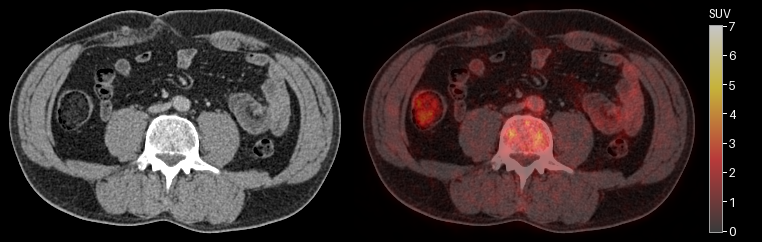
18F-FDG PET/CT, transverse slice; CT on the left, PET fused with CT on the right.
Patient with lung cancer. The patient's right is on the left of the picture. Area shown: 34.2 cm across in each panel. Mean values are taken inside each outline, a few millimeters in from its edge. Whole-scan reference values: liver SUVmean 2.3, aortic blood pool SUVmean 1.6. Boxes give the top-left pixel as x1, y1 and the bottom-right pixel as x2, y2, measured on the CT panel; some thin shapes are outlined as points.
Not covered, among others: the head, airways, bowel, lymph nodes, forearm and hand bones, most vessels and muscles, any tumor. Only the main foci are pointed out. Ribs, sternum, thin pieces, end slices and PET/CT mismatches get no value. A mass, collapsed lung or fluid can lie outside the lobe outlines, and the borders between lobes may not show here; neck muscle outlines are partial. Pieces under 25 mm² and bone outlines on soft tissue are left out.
Abdomen.
[{"structure": "aorta", "location": "x1=176 y1=97 x2=188 y2=109"}, {"structure": "inferior vena cava", "location": "x1=151 y1=103 x2=168 y2=112"}, {"structure": "left deep back muscles", "location": "x1=174 y1=174 x2=241 y2=219", "uptake": "SUVmean about 0.6"}, {"structure": "right deep back muscles", "location": "x1=99 y1=171 x2=164 y2=213", "uptake": "SUVmean about 0.7"}, {"structure": "left psoas", "location": "x1=199 y1=113 x2=236 y2=164", "uptake": "SUVmean about 0.7"}, {"structure": "right psoas", "location": "x1=108 y1=108 x2=145 y2=156", "uptake": "SUVmean about 0.6"}, {"structure": "vertebra", "location": "x1=137 y1=116 x2=218 y2=187", "uptake": "SUVmean about 2.4"}]